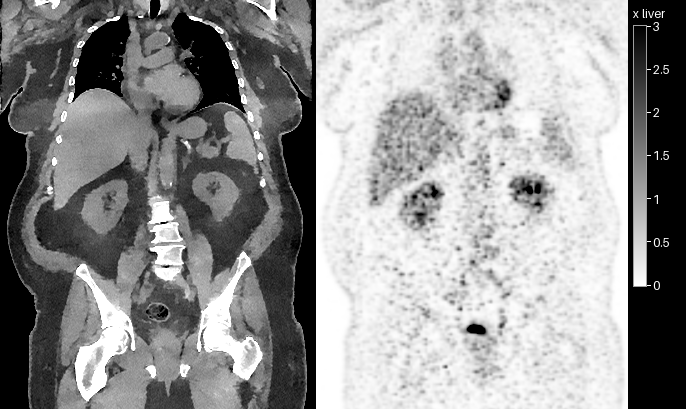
PET/CT with FDG, coronal reformat; left: CT; right: PET, darker meaning more uptake.
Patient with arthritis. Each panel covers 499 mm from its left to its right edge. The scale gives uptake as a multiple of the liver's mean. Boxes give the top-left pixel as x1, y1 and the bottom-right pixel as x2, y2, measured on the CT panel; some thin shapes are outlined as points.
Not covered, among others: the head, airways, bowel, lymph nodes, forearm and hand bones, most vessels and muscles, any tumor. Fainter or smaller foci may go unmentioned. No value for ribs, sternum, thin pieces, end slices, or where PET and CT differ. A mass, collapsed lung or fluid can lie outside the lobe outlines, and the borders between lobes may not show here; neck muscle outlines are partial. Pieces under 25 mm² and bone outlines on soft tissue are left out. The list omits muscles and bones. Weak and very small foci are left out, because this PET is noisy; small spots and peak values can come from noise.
The plane lies in the middle of the trunk.
[{"structure": "left adrenal gland", "location": "x1=182 y1=156 x2=188 y2=169"}, {"structure": "left kidney", "location": "x1=193 y1=170 x2=238 y2=219", "uptake": "mean uptake 1.5 times the liver's"}, {"structure": "right kidney", "location": "x1=80 y1=179 x2=127 y2=233", "uptake": "mean uptake 1.4 times the liver's"}, {"structure": "liver", "location": "x1=53 y1=88 x2=139 y2=208 and x1=149 y1=130 x2=151 y2=137", "uptake": "here 1.1 times the whole liver's mean"}, {"structure": "left lower lobe", "location": "x1=196 y1=78 x2=243 y2=109", "uptake": "mean uptake 0.2 times the liver's"}, {"structure": "right lower lobe", "location": "outline 93,84 97,84 98,85 104,85 105,86 106,86 106,87 107,88 112,88 113,89 115,89 116,90 118,90 119,91 120,91 120,94 118,94 117,93 116,93 114,90 112,90 111,89 109,89 106,87 89,87 88,88 86,88 83,90 81,90 80,91 80,92 79,92 78,93 78,94 77,94 75,96 75,97 74,98 73,98 74,97 74,93 75,92 75,91 77,89 78,89 79,88 81,88 82,87 82,86 85,86 86,85 92,85"}, {"structure": "right middle lobe", "location": "x1=75 y1=66 x2=121 y2=89", "uptake": "mean uptake 0.3 times the liver's"}, {"structure": "left upper lobe", "location": "x1=172 y1=13 x2=235 y2=89", "uptake": "mean uptake 0.2 times the liver's"}, {"structure": "right upper lobe", "location": "x1=77 y1=16 x2=128 y2=69", "uptake": "mean uptake 0.2 times the liver's"}, {"structure": "pancreas", "location": "x1=198 y1=143 x2=219 y2=157", "uptake": "mean uptake 0.5 times the liver's"}, {"structure": "spleen", "location": "x1=224 y1=110 x2=256 y2=163", "uptake": "mean uptake 0.8 times the liver's"}, {"structure": "stomach", "location": "x1=172 y1=115 x2=206 y2=138", "uptake": "mean uptake 0.6 times the liver's"}, {"structure": "left thyroid lobe", "location": "x1=161 y1=0 x2=169 y2=10"}, {"structure": "right thyroid lobe", "location": "x1=135 y1=0 x2=148 y2=9"}, {"structure": "myocardium", "location": "outline 183,75 187,75 195,81 199,90 198,100 192,107 184,110 166,108 166,103 180,105 190,97 190,91 180,80", "uptake": "mean uptake 1.5 times the liver's"}, {"structure": "left atrium", "location": "x1=144 y1=69 x2=179 y2=100", "uptake": "mean uptake 0.9 times the liver's"}, {"structure": "right atrium", "location": "x1=127 y1=79 x2=151 y2=105", "uptake": "mean uptake 0.8 times the liver's"}, {"structure": "left ventricle", "location": "x1=167 y1=81 x2=189 y2=104", "uptake": "mean uptake 1.3 times the liver's"}, {"structure": "aorta", "location": "x1=159 y1=143 x2=174 y2=184 and x1=144 y1=33 x2=167 y2=48", "uptake": "mean uptake 0.9 times the liver's"}, {"structure": "right iliac artery", "location": "x1=132 y1=286 x2=138 y2=300"}, {"structure": "left iliac vein", "location": "x1=174 y1=274 x2=194 y2=299", "uptake": "mean uptake 1.1 times the liver's"}, {"structure": "right iliac vein", "location": "x1=136 y1=273 x2=149 y2=303"}, {"structure": "inferior vena cava", "location": "x1=128 y1=106 x2=151 y2=169", "uptake": "mean uptake 0.8 times the liver's"}, {"structure": "portal and splenic vein", "location": "x1=220 y1=136 x2=228 y2=142 and x1=211 y1=139 x2=215 y2=143 and x1=196 y1=144 x2=199 y2=149"}, {"structure": "pulmonary artery", "location": "x1=141 y1=48 x2=172 y2=67", "uptake": "mean uptake 0.8 times the liver's"}]
On PET there is increased uptake at x1=200 y1=179 x2=216 y2=194, x1=218 y1=181 x2=225 y2=193 and x1=218 y1=201 x2=224 y2=207, in or next to the left kidney (highest among them: peak above 3 times the liver's mean, the top of the scale). On PET there is increased uptake at x1=95 y1=194 x2=100 y2=203, x1=99 y1=213 x2=109 y2=224 and x1=107 y1=185 x2=125 y2=198, in or next to the right kidney (highest among them: peak above 3 times the liver's mean, the top of the scale).
There is also increased uptake at x1=184 y1=324 x2=186 y2=327 (peak uptake 2.3 times the liver's mean), outside the named organs. Uptake is also increased at x1=150 y1=324 x2=168 y2=334 (peak above 3 times the liver's mean, the top of the scale).